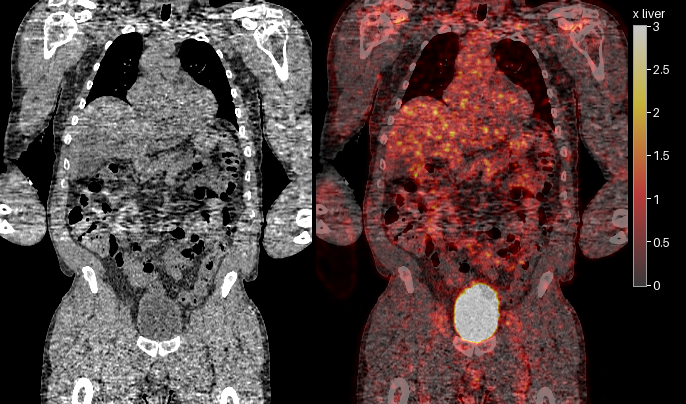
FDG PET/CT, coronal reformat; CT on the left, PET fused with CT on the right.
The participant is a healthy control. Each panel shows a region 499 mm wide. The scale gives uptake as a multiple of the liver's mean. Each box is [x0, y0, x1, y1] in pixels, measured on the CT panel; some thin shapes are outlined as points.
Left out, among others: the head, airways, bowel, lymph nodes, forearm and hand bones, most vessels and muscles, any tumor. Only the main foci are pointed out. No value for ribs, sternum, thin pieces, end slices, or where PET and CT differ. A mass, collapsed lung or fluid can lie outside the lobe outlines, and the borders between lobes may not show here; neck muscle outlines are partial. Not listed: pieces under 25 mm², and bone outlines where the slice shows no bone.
The plane lies in the middle of the trunk.
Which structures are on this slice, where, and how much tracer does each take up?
On this slice:
- Urinary bladder: [137, 300, 180, 340]; peak above 3 times the liver's mean, the top of the scale
- Gallbladder: [77, 157, 104, 179]; mean uptake 0.5 times the liver's
- Liver: [69, 97, 188, 179]; mean uptake on this slice 1.0 times the whole liver's mean
- Left lower lobe: [234, 124, 237, 128]
- Right middle lobe: [86, 75, 134, 103]; mean uptake 0.2 times the liver's
- Left upper lobe: [180, 40, 235, 123]; mean uptake 0.2 times the liver's
- Right upper lobe: [97, 34, 140, 78]; mean uptake 0.2 times the liver's
- Pancreas: outline 177,151 182,152 181,156 171,166 162,172 156,173 145,182 140,182 141,170 152,162 160,160 166,154 172,154; mean uptake 0.8 times the liver's
- Stomach: [194, 130, 218, 153] and [135, 160, 148, 169]; mean uptake 1.0 times the liver's
- Right thyroid lobe: [157, 3, 159, 6]
- Myocardium: outline 186,81 201,83 212,92 215,98 215,115 205,125 185,125 184,123 176,123 169,118 164,102 167,102 171,109 183,119 199,121 208,115 210,101 203,90 198,87 185,87 182,90 175,90 176,85; mean uptake 0.6 times the liver's
- Right atrium: [127, 78, 156, 118]; mean uptake 0.9 times the liver's
- Left ventricle: [165, 88, 209, 120]; mean uptake 0.8 times the liver's
- Right ventricle: [151, 102, 170, 120]; mean uptake 0.8 times the liver's
- Aorta: [141, 42, 174, 99]; mean uptake 0.8 times the liver's
- Left external iliac or femoral artery: [192, 309, 201, 320]
- Right external iliac or femoral artery: [120, 306, 128, 317]
- Right common iliac artery: [144, 239, 156, 245]
- Left external iliac or femoral vein: [190, 316, 198, 331]
- Right external iliac or femoral vein: [122, 313, 130, 325]
- Pulmonary artery: [160, 57, 178, 77]; mean uptake 0.9 times the liver's
- Left gluteus medius: [232, 300, 249, 320]; mean uptake 0.2 times the liver's
- Right gluteus medius: [63, 302, 73, 315]
- Left gluteus minimus: [229, 287, 234, 295]
- Right gluteus minimus: [83, 284, 90, 308]
- Left iliopsoas: [200, 283, 223, 362]; mean uptake 0.3 times the liver's
- Right iliopsoas: [89, 284, 120, 363]; mean uptake 0.3 times the liver's
- Left pubic bone: [159, 337, 179, 356]; mean uptake 0.5 times the liver's
- Left ilium: [222, 272, 236, 296]; mean uptake 0.3 times the liver's
- Right pubic bone: [136, 337, 157, 356]; mean uptake 0.7 times the liver's
- Right ilium: [82, 266, 96, 292]; mean uptake 0.5 times the liver's
- Left clavicle: [232, 4, 265, 18]; mean uptake 0.5 times the liver's
- Right clavicle: [68, 0, 94, 9]
- Left femur: [219, 386, 238, 403]; mean uptake 0.2 times the liver's
- Right femur: [72, 378, 92, 403]; mean uptake 0.3 times the liver's
- Left humerus: [253, 20, 287, 81]; mean uptake 0.5 times the liver's
- Right humerus: [43, 10, 76, 59]; mean uptake 0.6 times the liver's
- Left scapula: [241, 18, 260, 31] and [263, 9, 281, 19]; mean uptake 0.6 times the liver's
- Right scapula: [73, 9, 90, 24] and [49, 0, 65, 9]; mean uptake 0.7 times the liver's
- Right ribs: [122, 25, 134, 33] and [105, 41, 111, 47] and [94, 63, 98, 69] and [87, 81, 92, 88] and [80, 100, 84, 107] and [72, 116, 76, 123] and [65, 135, 70, 144] and [63, 160, 68, 169]
- Left ribs: [195, 34, 207, 41] and [216, 50, 221, 58] and [226, 70, 231, 77] and [230, 89, 235, 97] and [235, 108, 239, 116] and [239, 126, 243, 135] and [244, 146, 249, 156] and [246, 171, 248, 181] and [244, 192, 249, 198] and [249, 212, 253, 216]
Increased uptake in or close to the urinary bladder lies at [138, 284, 183, 342]; peak above 3 times the liver's mean, the top of the scale. The bladder's uptake reaches beyond its CT outline.